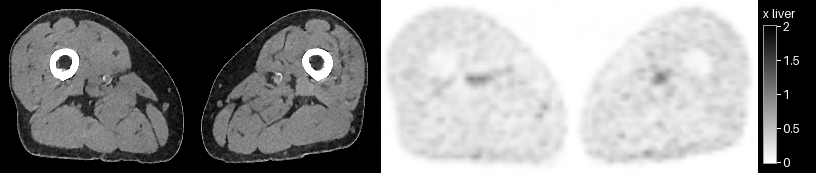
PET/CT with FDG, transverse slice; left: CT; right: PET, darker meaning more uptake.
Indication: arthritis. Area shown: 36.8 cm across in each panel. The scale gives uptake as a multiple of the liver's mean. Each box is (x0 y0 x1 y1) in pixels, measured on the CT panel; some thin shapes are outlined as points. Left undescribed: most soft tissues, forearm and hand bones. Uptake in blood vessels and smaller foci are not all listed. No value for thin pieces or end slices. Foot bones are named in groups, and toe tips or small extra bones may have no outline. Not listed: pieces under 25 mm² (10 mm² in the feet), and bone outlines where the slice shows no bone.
Thigh level.
[{"structure": "left femur", "location": "(303 46 332 79)", "uptake": "mean uptake 0.1 times the liver's"}, {"structure": "right femur", "location": "(49 46 79 79)", "uptake": "mean uptake 0.1 times the liver's"}]